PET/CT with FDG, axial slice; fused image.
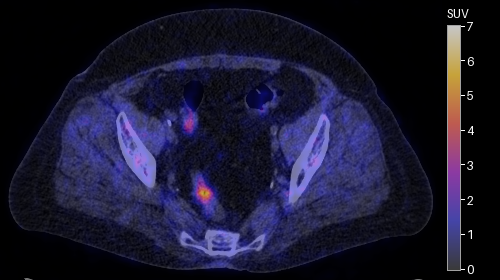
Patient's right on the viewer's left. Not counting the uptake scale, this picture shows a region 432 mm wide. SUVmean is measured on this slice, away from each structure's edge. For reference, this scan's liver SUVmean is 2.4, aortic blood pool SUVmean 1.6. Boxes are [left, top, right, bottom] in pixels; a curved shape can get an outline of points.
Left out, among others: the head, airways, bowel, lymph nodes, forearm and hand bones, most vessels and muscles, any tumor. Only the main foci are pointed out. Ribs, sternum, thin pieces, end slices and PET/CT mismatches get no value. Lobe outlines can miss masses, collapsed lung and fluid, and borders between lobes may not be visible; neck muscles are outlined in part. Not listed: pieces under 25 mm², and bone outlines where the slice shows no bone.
Pelvis.
On this slice:
Left iliac artery: [271, 124, 278, 133]
Right iliac artery: [165, 118, 170, 126]
Left iliac vein: [271, 137, 279, 150]
Right iliac vein: [166, 126, 176, 140]
Left gluteus maximus: outline 373,189 384,192 375,210 323,223 284,247 271,248 272,241 280,236 286,224 302,212; SUVmean about 0.5
Right gluteus maximus: outline 57,175 121,195 155,212 175,237 178,250 163,250 141,231 69,207 55,194; SUVmean about 0.5
Left gluteus medius: [308, 111, 382, 199]; SUVmean about 0.9
Right gluteus medius: outline 75,111 90,115 94,150 120,177 139,189 141,196 114,183 82,182 63,170 63,129 69,115; SUVmean about 0.9
Left gluteus minimus: [316, 112, 348, 176]; SUVmean about 1.0
Right gluteus minimus: [95, 109, 131, 176]; SUVmean about 0.9
Left iliopsoas: [279, 98, 328, 157]; SUVmean about 1.1
Right iliopsoas: [115, 97, 164, 151]; SUVmean about 1.0
Left ilium: [290, 114, 329, 201]; SUVmean about 1.4
Right ilium: [117, 111, 154, 187]; SUVmean about 1.5
Sacrum: [180, 231, 265, 256]; SUVmean about 1.1
There is also increased uptake at [199, 189, 209, 197] (peak SUV 5.9 in this picture), outside the named organs.